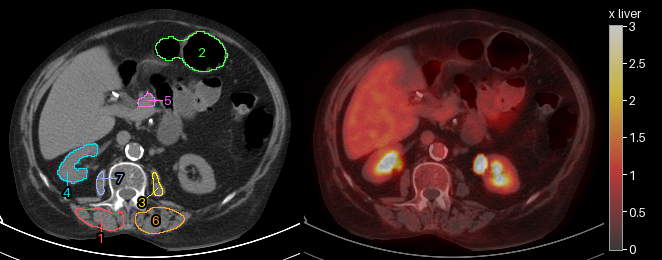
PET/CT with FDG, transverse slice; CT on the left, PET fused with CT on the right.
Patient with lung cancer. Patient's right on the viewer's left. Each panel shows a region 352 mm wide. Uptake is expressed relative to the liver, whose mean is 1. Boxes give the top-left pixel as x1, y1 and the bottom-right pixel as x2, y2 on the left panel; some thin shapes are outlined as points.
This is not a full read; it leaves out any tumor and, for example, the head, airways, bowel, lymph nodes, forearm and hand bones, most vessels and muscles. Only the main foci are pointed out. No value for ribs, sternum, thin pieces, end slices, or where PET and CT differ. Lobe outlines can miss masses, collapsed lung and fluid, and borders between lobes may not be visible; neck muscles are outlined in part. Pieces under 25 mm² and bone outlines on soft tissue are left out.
Abdomen.
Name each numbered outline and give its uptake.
1: right deep back muscles, mean uptake 0.4 times the liver's
2: stomach, mean uptake 0.2 times the liver's
3: left psoas
4: right kidney, mean uptake 1.2 times the liver's
5: pancreas
6: left deep back muscles, mean uptake 0.3 times the liver's
7: right psoas
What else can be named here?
Left kidney: x1=178 y1=154 x2=215 y2=193; mean uptake 1.3 times the liver's
Liver: x1=38 y1=47 x2=120 y2=158; mean uptake on this slice 1.0 times the whole liver's mean
Aorta: x1=125 y1=143 x2=142 y2=157; mean uptake 0.8 times the liver's
Inferior vena cava: x1=116 y1=130 x2=129 y2=144
Portal and splenic vein: x1=107 y1=104 x2=154 y2=120
Vertebra: x1=94 y1=163 x2=146 y2=209; mean uptake 0.7 times the liver's
Right rib: x1=40 y1=172 x2=47 y2=185
Left rib: x1=223 y1=193 x2=234 y2=203
Increased uptake in or close to the left kidney lies at x1=170 y1=155 x2=182 y2=173 and x1=187 y1=162 x2=203 y2=185; brightest of these: peak over 3 x liver, where the scale ends. On PET there is increased uptake at x1=72 y1=152 x2=96 y2=172, in or next to the right kidney (peak over 3 x liver, where the scale ends).